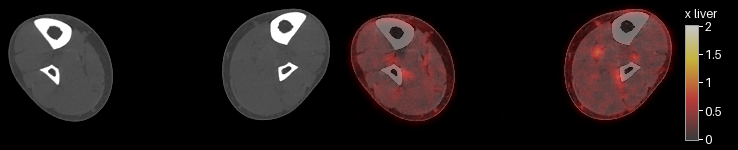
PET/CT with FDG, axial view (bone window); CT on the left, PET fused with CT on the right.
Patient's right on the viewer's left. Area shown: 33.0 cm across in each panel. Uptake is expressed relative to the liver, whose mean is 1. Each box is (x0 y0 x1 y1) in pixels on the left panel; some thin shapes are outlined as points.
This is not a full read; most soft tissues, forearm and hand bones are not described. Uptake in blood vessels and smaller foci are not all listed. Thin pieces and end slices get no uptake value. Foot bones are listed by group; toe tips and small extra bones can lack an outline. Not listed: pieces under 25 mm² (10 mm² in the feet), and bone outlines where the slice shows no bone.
Lower legs.
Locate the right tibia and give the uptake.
At (35 16 71 49); mean uptake 0.1 times the liver's.
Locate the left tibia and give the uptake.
At (270 10 306 44); mean uptake 0.1 times the liver's.
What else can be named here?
Right fibula: (41 64 60 84)
Left fibula: (278 62 297 81)